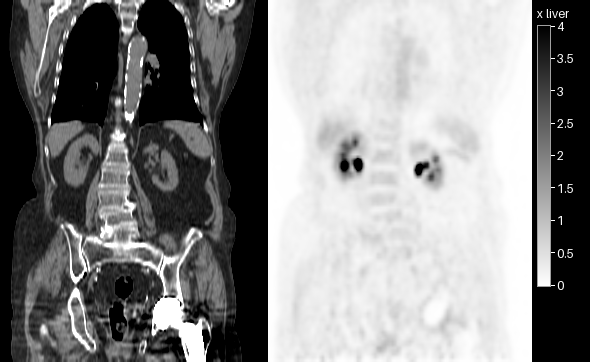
18F-FDG PET/CT, coronal view; CT on the left, PET in inverted gray scale on the right.
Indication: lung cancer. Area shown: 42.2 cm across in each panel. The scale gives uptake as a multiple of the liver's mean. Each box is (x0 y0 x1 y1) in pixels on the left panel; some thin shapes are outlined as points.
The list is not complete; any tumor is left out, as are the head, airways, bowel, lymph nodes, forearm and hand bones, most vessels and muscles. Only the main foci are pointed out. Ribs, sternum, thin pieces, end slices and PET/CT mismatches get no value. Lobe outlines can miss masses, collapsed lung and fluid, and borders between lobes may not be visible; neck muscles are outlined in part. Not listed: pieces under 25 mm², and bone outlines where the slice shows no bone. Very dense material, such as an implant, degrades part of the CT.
The plane lies in the back part of the trunk.
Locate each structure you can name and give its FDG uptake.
Anatomy and uptake:
- Left kidney: (152 150 177 192) and (143 144 158 155); mean uptake 1.3 times the liver's
- Right kidney: (64 134 98 186); mean uptake 1.7 times the liver's
- Liver: (49 122 82 155); here 1.0 times the whole liver's mean
- Left lower lobe: (139 53 202 124); mean uptake 0.3 times the liver's
- Right lower lobe: (52 50 115 124); mean uptake 0.3 times the liver's
- Left upper lobe: (138 0 188 65); mean uptake 0.2 times the liver's
- Right upper lobe: (65 3 117 55); mean uptake 0.2 times the liver's
- Spleen: (163 122 211 158); mean uptake 0.7 times the liver's
- Aorta: (125 37 146 114); mean uptake 0.8 times the liver's
- Pulmonary artery: (148 56 158 68)
- Right gluteus maximus: (26 278 36 314)
- Left gluteus medius: (190 240 223 314); mean uptake 0.3 times the liver's
- Right gluteus medius: (37 228 66 289); mean uptake 0.3 times the liver's
- Left gluteus minimus: (180 268 193 302)
- Left psoas: (133 175 154 233); mean uptake 0.4 times the liver's
- Left iliopsoas: (162 237 172 249)
- Right psoas: (87 175 97 227); mean uptake 0.3 times the liver's
- Left hip bone: outline 192,228 201,231 202,236 196,240 178,268 182,296 181,308 179,311 176,308 165,308 160,315 161,327 155,333 151,333 153,309 156,303 162,299 164,292 162,278 158,274 162,256 175,256 176,253 183,253 185,237; mean uptake 0.3 times the liver's
- Left inferior pubic (ischiopubic) ramus and ischium: (139 340 146 352)
- Right hip bone: (67 287 96 352); mean uptake 0.3 times the liver's
- Right ilium: (61 225 86 283); mean uptake 0.4 times the liver's
- Sacrum: (82 237 161 270); mean uptake 0.4 times the liver's
- Left femur: (153 303 204 361); mean uptake 0.2 times the liver's
- Right femur: (41 325 47 336)
- Left humerus: (208 0 234 8); mean uptake 0.2 times the liver's
- Left scapula: (206 0 218 15)
- Right scapula: outline 53,0 71,0 71,2 68,8 58,12 58,15 52,19 49,25 41,68 38,72 39,93 34,93 34,84 41,61 46,31 48,30 48,12; mean uptake 0.4 times the liver's
- Vertebrae (parts of 10 levels): (115 0 136 18) and (121 16 134 30) and (124 31 129 36) and (113 131 123 136) and (109 137 123 149) and (103 150 128 168) and (99 169 128 186) and (98 190 131 211) and (101 206 134 227) and (100 228 138 242); mean uptake 0.6 times the liver's
- Right ribs: (83 0 110 8) and (71 19 74 24) and (63 31 67 40) and (59 44 62 55) and (56 62 60 71) and (55 78 58 86) and (52 94 55 102) and (48 119 49 127) and (45 147 47 155)
- Left ribs: (140 0 144 2) and (176 3 183 11) and (185 19 188 24) and (188 28 192 36) and (189 47 194 55) and (190 62 194 71) and (192 78 196 86) and (195 97 199 105) and (204 122 207 130)
On PET there is increased uptake at (146 162 161 177), (160 172 166 180) and (165 156 169 161), in or next to the left kidney (brightest of these: peak above 4 times the liver's mean, the top of the scale). Increased uptake in or close to the right kidney lies at (71 137 89 174) and (83 156 94 171); brightest of these: peak above 4 times the liver's mean, the top of the scale.